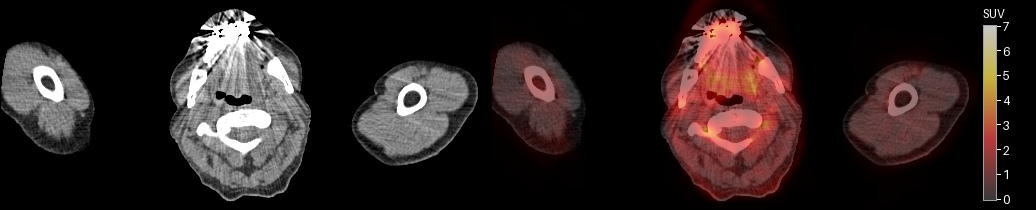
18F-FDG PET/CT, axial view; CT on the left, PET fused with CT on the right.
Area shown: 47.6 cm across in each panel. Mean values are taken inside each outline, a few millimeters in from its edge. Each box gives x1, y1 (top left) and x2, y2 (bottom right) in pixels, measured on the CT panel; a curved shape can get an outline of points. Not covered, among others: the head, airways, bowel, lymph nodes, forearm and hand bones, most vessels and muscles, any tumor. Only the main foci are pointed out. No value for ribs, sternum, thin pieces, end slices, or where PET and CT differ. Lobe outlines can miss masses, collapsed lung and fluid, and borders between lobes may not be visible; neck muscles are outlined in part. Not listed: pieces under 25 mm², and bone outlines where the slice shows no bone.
Level of the upper cervical spine.
[{"structure": "left humerus", "location": "x1=397 y1=83 x2=426 y2=115", "uptake": "SUVmean 0.7"}, {"structure": "right humerus", "location": "x1=33 y1=66 x2=63 y2=101", "uptake": "SUVmean 1.2"}, {"structure": "cervical vertebrae (parts of two levels)", "location": "x1=226 y1=110 x2=268 y2=126 and outline 221,116 225,116 225,122 230,129 223,133 224,138 241,144 254,140 259,142 245,152 232,148 218,134 217,121 and x1=264 y1=116 x2=270 y2=126 and x1=197 y1=123 x2=214 y2=135", "uptake": "SUVmean 2.0"}]
Increased uptake at the level of the upper neck, near the midline, in front of the spine covers x1=208 y1=51 x2=276 y2=96 (peak SUV 4.0 in this picture). There is a focus of increased uptake at the level of the upper neck, right of the midline, next to the spine (peak SUV 3.9 in this picture), at x1=210 y1=125 x2=220 y2=138. Focal uptake at the level of the upper neck, over 4 cm in front of the spine, at x1=216 y1=22 x2=246 y2=48: peak SUV 3.7 in this picture. There is a focus of increased uptake at the level of the upper neck, left of the midline, next to the spine (peak SUV 3.5 in this picture), at x1=266 y1=118 x2=280 y2=131. There is a focus of increased uptake at the level of the upper neck, far right of the midline (peak SUV 3.3 in this picture), at x1=186 y1=98 x2=194 y2=108. There is a focus of increased uptake at the level of the upper neck, right of the midline, next to the spine (peak SUV 3.3 in this picture), at x1=223 y1=133 x2=231 y2=139. At the edge of a vertebra, degenerative change or muscle can take up FDG; infection, inflammation or a tumor can look the same.